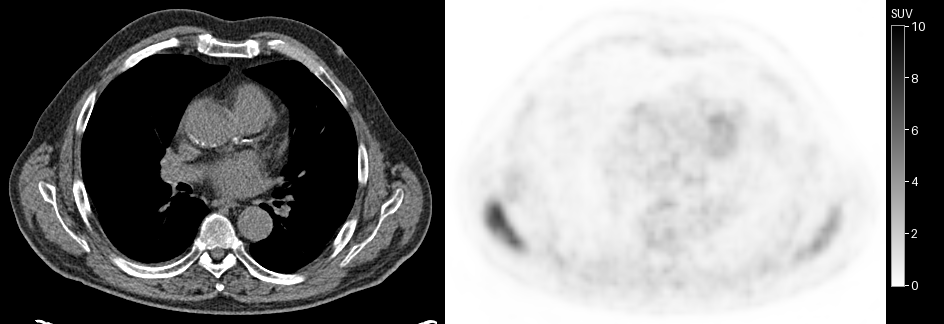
PET/CT with FDG, transverse slice; CT on the left, PET in inverted gray scale on the right.
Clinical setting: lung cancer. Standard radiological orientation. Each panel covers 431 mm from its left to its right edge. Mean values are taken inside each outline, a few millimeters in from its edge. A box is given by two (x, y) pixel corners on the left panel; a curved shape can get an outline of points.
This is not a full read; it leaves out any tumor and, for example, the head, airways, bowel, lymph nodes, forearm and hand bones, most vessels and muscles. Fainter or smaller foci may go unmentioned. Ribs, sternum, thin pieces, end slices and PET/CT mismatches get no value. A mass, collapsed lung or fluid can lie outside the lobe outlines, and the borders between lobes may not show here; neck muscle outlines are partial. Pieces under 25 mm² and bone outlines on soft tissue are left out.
Chest.
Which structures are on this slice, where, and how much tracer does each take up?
On this slice:
Left lower lobe: (250, 192)-(354, 272); SUVmean 0.7
Right lower lobe: (88, 180)-(208, 262); SUVmean 0.6
Right middle lobe: (115, 125)-(177, 181) and (216, 69)-(226, 79); SUVmean 0.5
Left upper lobe: (245, 62)-(357, 196); SUVmean 0.7
Right upper lobe: (81, 55)-(226, 191); SUVmean 0.5
Left atrium: (213, 154)-(258, 193); SUVmean 1.3
Right atrium: (181, 99)-(201, 125)
Aorta: (185, 109)-(231, 145) and (238, 206)-(272, 241); SUVmean 1.4
Main pulmonary artery: (227, 83)-(272, 131); SUVmean 1.2
Pulmonary artery: (164, 166)-(201, 184); SUVmean 1.0
Left deep back muscles: (224, 271)-(264, 295); SUVmean 1.3
Right deep back muscles: (169, 269)-(212, 293); SUVmean 1.4
Left scapula: outline (398, 191) (402, 195) (398, 207) (381, 221) (373, 237) (342, 264) (352, 248) (364, 242) (373, 233) (381, 217) (382, 206)
Right scapula: outline (40, 182) (54, 188) (56, 208) (61, 220) (75, 236) (86, 243) (88, 250) (65, 229) (53, 205) (41, 194)
Sternum: (205, 38)-(251, 56)
Vertebrae (parts of three levels): (197, 216)-(236, 249) and (200, 254)-(209, 260) and (223, 254)-(233, 261) and (199, 261)-(235, 276) and (216, 284)-(222, 290); SUVmean 1.8
Right ribs: (122, 43)-(161, 68) and (76, 92)-(94, 131) and (75, 182)-(89, 225) and outline (195, 243) (199, 248) (196, 259) (183, 271) (170, 276) (133, 275) (116, 262) (120, 259) (145, 268) (161, 268) (186, 257)
Left ribs: outline (298, 52) (311, 56) (326, 70) (345, 99) (346, 107) (310, 67) (302, 64) (297, 58) and (358, 146)-(368, 182) and outline (352, 220) (355, 224) (351, 236) (345, 245) (330, 258) (335, 252) (333, 243) (336, 237) (344, 225) and outline (239, 243) (244, 252) (263, 268) (278, 274) (301, 276) (301, 281) (278, 283) (252, 274) (236, 255)
Focal uptake in the chest, right of the midline, next to the right scapula, at (39, 201)-(80, 251): peak SUV 7.5 in this picture. A focus of increased uptake lies in the chest, left of the midline, next to the left scapula, at (365, 214)-(391, 251); peak SUV 3.7 in this picture.